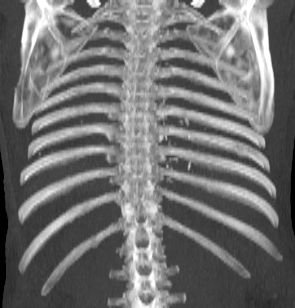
Thick-slab coronal CT projection of the posterior ribs.
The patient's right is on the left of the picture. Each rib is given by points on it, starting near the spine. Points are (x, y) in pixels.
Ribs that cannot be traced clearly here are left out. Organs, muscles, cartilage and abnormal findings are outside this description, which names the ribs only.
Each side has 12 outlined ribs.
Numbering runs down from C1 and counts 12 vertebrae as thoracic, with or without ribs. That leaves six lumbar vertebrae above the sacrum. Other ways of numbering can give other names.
Right 1st rib: (116, 8)
Left 1st rib: (175, 9) (195, 13)
Right 2nd rib: (114, 18) (93, 20)
Left 2nd rib: (172, 19) (193, 22)
Right 3rd rib: (112, 35) (93, 38)
Left 3rd rib: (171, 34)
Right 4th rib: (112, 52) (91, 53)
Left 4th rib: (170, 53) (191, 57)
Right 5th rib: (111, 69) (90, 71) (69, 77)
Left 5th rib: (169, 71) (190, 75) (210, 82)
Right 6th rib: (109, 87) (89, 88) (67, 94)
Left 6th rib: (168, 91) (188, 95) (208, 102)
Right 7th rib: (108, 108) (88, 109) (66, 113)
Left 7th rib: (166, 110) (187, 114) (208, 121)
Right 8th rib: (108, 130) (87, 129) (66, 134)
Left 8th rib: (166, 130) (187, 134) (208, 140)
Right 9th rib: (108, 150) (87, 150) (66, 157)
Left 9th rib: (166, 152) (187, 155) (208, 161)
Right 10th rib: (109, 171) (88, 175) (68, 184)
Left 10th rib: (167, 172) (188, 178) (210, 186)
Right 11th rib: (110, 197) (90, 204) (70, 215)
Left 11th rib: (168, 194) (190, 202) (211, 212)
Right 12th rib: (112, 228) (93, 241) (73, 255)
Left 12th rib: (170, 222) (192, 233) (214, 248)